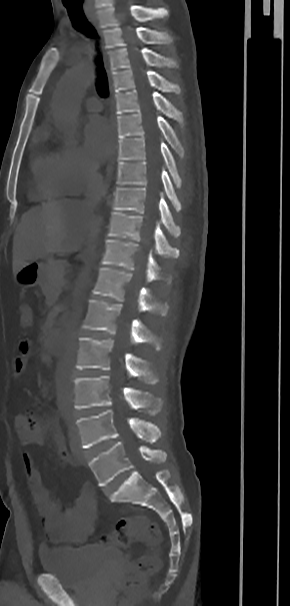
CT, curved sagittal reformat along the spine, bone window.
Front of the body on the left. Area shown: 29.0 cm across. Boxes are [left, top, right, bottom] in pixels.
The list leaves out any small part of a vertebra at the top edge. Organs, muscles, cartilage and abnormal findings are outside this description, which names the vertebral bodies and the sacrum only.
The T1 vertebra is at [99, 6, 116, 24]. The T2 vertebra is at [105, 26, 122, 45]. The T3 vertebra is at [111, 48, 128, 67]. The T4 vertebra is at [114, 68, 133, 87]. T5: [117, 91, 139, 109]. The T6 vertebra is at [118, 113, 142, 134]. The T7 vertebra is at [118, 136, 144, 157]. T8 at [118, 162, 146, 181]. T9: [114, 186, 144, 208]. T10 at [110, 212, 142, 235]. T11: [105, 238, 136, 265]. The T12 vertebra is at [95, 266, 129, 299]. The L1 vertebra is at [86, 300, 119, 330]. L2 at [78, 338, 111, 367]. The L3 vertebra is at [75, 374, 110, 407]. L4: [78, 410, 116, 445]. L5: [90, 442, 130, 482]. The sacrum and coccyx are at [109, 470, 192, 593].